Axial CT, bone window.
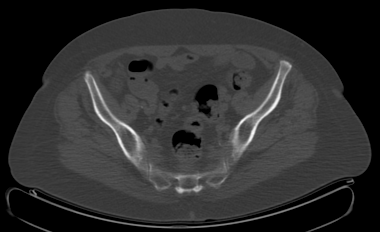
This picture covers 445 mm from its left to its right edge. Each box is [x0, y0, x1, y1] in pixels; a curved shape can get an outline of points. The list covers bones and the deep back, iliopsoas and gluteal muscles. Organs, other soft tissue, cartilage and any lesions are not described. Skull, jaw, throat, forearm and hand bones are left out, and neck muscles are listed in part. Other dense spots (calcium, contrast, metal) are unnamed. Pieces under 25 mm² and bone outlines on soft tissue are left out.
Pelvic level.
| Structure | Location |
|---|---|
| left ilium | outline 282,60 288,62 291,68 284,79 276,106 258,123 251,141 227,167 226,162 232,160 233,147 230,141 235,127 267,97 275,83 |
| right ilium | outline 86,72 93,77 110,111 139,137 147,170 137,168 126,157 113,130 96,114 84,80 |
| sacrum | [149, 162, 227, 193] |
| left gluteus maximus | outline 303,134 312,135 315,142 313,150 306,157 235,194 224,193 223,187 229,179 272,148 |
| right gluteus maximus | outline 64,142 94,152 144,181 153,189 154,198 147,200 133,196 71,168 59,155 59,145 |
| left gluteus medius | [255, 80, 313, 148] |
| right gluteus medius | outline 70,88 75,91 81,116 118,149 118,155 79,145 63,134 57,105 60,94 |
| left gluteus minimus | outline 289,73 296,77 289,104 278,116 264,124 264,118 280,100 284,80 |
| right gluteus minimus | outline 79,83 84,85 92,108 110,129 111,136 94,125 86,115 78,93 |
| left iliopsoas | outline 274,70 277,70 276,79 264,99 253,111 241,114 231,103 232,97 238,92 252,95 |
| right iliopsoas | [101, 88, 138, 122] |